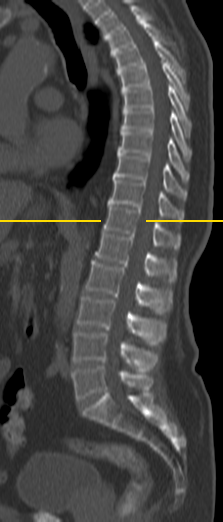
The yellow line on this side view shows where the following axial slice lies.
Level: T12.
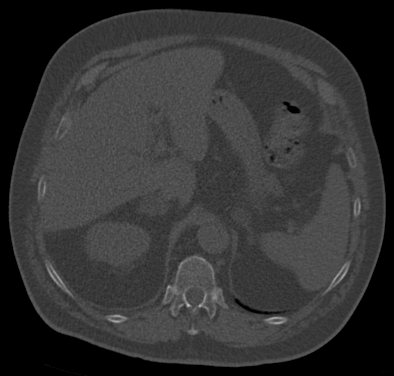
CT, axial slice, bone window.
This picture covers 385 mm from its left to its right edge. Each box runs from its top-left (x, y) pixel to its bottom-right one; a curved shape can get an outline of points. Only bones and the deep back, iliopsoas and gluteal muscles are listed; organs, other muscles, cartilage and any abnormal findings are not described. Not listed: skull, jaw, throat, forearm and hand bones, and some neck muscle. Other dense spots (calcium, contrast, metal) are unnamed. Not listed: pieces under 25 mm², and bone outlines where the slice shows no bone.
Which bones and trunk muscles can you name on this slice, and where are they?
Part of T11 at (188, 327) to (196, 334). The T12 vertebra is at (171, 256) to (215, 319). Left 8th rib: (347, 149) to (355, 166). Left 9th rib at (354, 198) to (360, 217). The left 10th rib is at (324, 263) to (349, 294). The left 11th rib is at (264, 316) to (286, 323). Left 12th rib: (216, 290) to (227, 307). The right 8th rib is at (56, 118) to (66, 138). The right 9th rib is at (37, 176) to (44, 200). Right 10th rib at (47, 264) to (73, 297). Right 11th rib at (107, 315) to (127, 322). Right 12th rib: (162, 286) to (173, 303). Left deep back muscles: (200, 312) to (264, 343). Right deep back muscles: (125, 310) to (187, 339).